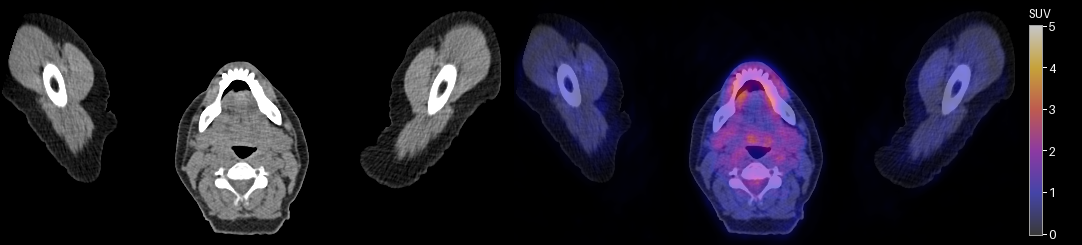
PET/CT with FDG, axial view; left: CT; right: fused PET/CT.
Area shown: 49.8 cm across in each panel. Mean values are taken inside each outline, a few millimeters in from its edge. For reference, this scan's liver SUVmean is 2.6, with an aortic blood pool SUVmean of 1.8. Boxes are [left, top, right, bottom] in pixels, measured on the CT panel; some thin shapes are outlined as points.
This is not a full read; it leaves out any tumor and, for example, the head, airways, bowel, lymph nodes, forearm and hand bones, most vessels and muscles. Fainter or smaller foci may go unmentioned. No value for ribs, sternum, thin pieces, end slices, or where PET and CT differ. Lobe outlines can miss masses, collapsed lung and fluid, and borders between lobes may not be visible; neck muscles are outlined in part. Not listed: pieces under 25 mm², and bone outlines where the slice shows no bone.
Level of the middle cervical spine.
Structures:
Left humerus: [427, 64, 456, 114]; mean SUV 0.8
Right humerus: [43, 63, 66, 107]; mean SUV 0.9
Cervical vertebra: outline 237,163 247,163 252,169 262,166 267,174 262,176 267,183 252,189 247,199 235,203 236,193 225,186 215,185 221,177 215,172 222,167 222,174 227,175; mean SUV 1.7